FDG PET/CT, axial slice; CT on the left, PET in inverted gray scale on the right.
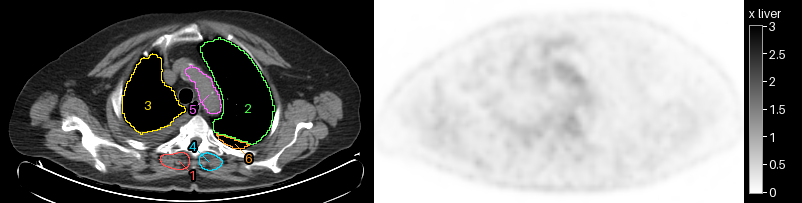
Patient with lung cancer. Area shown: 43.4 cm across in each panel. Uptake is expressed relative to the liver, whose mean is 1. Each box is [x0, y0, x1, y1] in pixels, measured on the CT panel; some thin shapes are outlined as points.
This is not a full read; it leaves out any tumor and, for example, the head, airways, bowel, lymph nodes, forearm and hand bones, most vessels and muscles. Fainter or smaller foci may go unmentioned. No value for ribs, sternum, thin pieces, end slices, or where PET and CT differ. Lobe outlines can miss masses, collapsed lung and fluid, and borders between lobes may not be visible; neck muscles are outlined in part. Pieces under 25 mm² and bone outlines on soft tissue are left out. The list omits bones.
The slice passes through the chest.
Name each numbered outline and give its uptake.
1: right paraspinal muscles, about 0.4 x liver
2: upper lobe of the left lung, about 0.2 x liver
3: upper lobe of the right lung, about 0.3 x liver
4: left paraspinal muscles, about 0.4 x liver
5: aorta
6: lower lobe of the left lung